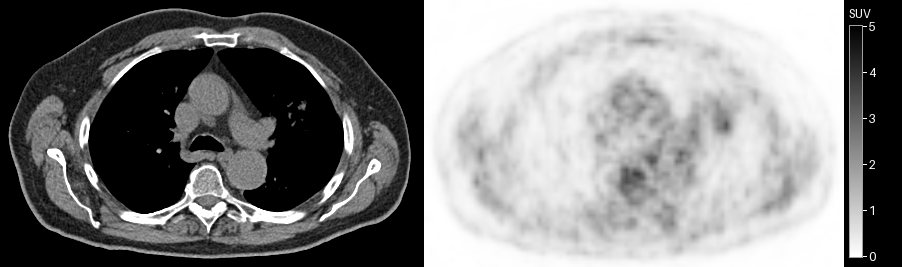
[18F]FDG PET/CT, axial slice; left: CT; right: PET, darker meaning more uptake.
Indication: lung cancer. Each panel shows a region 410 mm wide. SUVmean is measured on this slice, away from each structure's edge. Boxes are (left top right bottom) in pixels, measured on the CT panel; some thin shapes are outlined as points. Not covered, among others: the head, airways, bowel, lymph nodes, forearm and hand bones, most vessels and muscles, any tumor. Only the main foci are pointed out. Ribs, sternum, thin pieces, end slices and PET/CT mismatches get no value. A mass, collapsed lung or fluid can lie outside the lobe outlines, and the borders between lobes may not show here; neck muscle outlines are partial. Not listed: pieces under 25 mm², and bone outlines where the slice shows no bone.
Chest.
Structures:
- Left lower lobe: (244 162 336 210); SUVmean 0.7
- Right lower lobe: (104 171 183 212); SUVmean 0.5
- Left upper lobe: (220 48 342 166); SUVmean 0.7
- Right upper lobe: (89 48 211 190); SUVmean 0.5
- Aorta: (227 150 266 189) and (189 74 228 115); SUVmean 1.8
- Pulmonary artery: (231 107 265 149); SUVmean 1.6
- Left deep back muscles: (214 218 250 237); SUVmean 1.1
- Right deep back muscles: (169 216 203 235); SUVmean 1.5
- Left scapula: outline 373,159 379,162 379,169 359,184 352,197 321,219 335,204 352,194
- Right scapula: outline 51,148 58,149 62,153 65,161 65,175 70,189 77,200 90,210 97,226 92,223 88,211 80,206 70,194 62,166 47,152
- Sternum: (203 33 237 46)
- Vertebrae (parts of two levels): (189 165 225 196) and (212 202 225 209) and (191 204 200 209) and (189 207 225 230) and (229 211 245 221); SUVmean 2.8
- Right ribs: (110 48 160 84) and (80 117 88 147) and (86 165 99 189) and outline 186,191 190,197 188,204 163,223 141,223 121,217 123,213 148,214 168,208 180,202
- Left ribs: (281 48 325 87) and (343 117 353 153) and (320 173 342 203) and outline 228,193 264,211 297,211 302,215 286,223 251,219 226,199